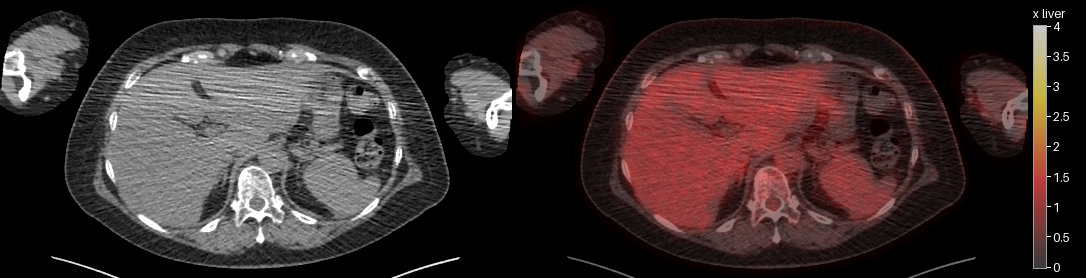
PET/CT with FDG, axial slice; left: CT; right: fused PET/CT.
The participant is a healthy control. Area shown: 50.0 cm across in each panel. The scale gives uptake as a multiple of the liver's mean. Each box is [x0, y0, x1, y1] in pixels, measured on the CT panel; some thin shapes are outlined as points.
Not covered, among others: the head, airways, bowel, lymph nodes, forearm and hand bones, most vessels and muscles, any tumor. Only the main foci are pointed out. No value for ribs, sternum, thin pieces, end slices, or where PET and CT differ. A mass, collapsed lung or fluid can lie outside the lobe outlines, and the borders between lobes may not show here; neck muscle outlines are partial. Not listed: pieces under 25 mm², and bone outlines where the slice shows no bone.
Abdomen.
Anatomy and uptake:
Right adrenal gland: [219, 162, 229, 192]
Liver: [112, 64, 327, 227]; mean uptake on this slice 1.0 times the whole liver's mean
Pancreas: [301, 142, 323, 157]
Spleen: [302, 156, 381, 218]; mean uptake 0.8 times the liver's
Stomach: [307, 72, 341, 141]; mean uptake 0.5 times the liver's
Aorta: [259, 147, 287, 172]; mean uptake 0.8 times the liver's
Inferior vena cava: [221, 145, 240, 160]
Portal and splenic vein: [202, 127, 215, 137] and [324, 145, 343, 150]
Left deep back muscles: [264, 219, 323, 245]; mean uptake 0.3 times the liver's
Right deep back muscles: [200, 222, 254, 250]; mean uptake 0.3 times the liver's
Left humerus: [486, 90, 511, 128]; mean uptake 0.3 times the liver's
Right humerus: [4, 50, 30, 100]; mean uptake 0.2 times the liver's
Vertebrae (parts of two levels): [235, 166, 283, 225] and [257, 228, 263, 242]; mean uptake 0.8 times the liver's
Right ribs: [126, 72, 139, 87] and [111, 112, 116, 128] and [106, 160, 114, 181] and [232, 201, 236, 209] and [138, 214, 165, 232] and [201, 220, 218, 232]
Left ribs: [357, 68, 371, 78] and [389, 103, 394, 118] and [395, 146, 400, 164] and [277, 197, 282, 206] and [352, 199, 379, 219] and [292, 211, 316, 222]